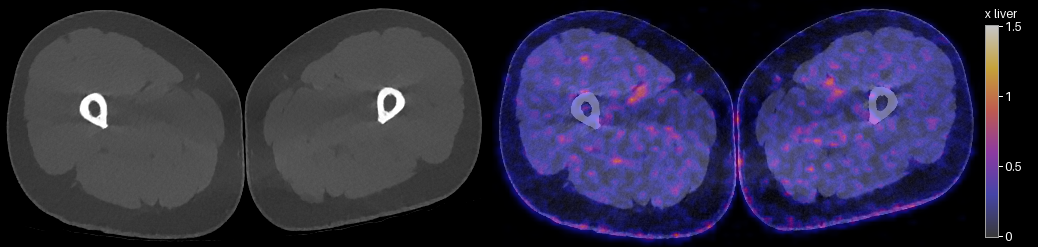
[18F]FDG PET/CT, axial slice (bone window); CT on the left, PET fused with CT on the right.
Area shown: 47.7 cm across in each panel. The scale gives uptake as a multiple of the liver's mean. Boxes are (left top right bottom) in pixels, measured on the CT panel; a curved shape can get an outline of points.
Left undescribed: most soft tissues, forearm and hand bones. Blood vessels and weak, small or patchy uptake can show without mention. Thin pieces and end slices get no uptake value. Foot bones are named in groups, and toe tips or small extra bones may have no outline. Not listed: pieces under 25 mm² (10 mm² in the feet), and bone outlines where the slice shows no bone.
The slice passes through the thighs.
Left femur, (376 84 405 123), about 0.2 x liver. The right femur is at (78 90 107 128), about 0.2 x liver.